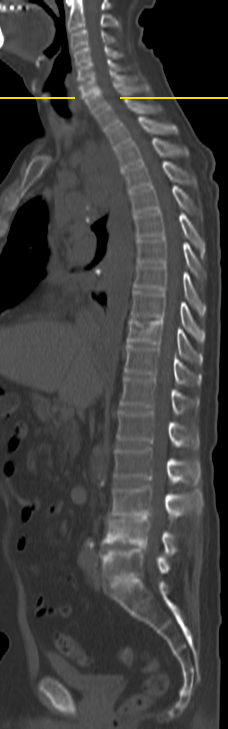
The yellow line on this side view shows where the following axial slice lies.
Level: C7.
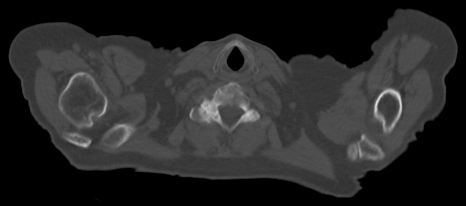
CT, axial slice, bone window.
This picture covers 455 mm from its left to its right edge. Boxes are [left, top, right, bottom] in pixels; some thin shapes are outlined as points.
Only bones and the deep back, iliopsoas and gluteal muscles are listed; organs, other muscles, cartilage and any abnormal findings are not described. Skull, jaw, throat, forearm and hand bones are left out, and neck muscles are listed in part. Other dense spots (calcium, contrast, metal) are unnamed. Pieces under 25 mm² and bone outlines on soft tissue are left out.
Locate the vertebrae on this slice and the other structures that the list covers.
| Structure | Location |
|---|---|
| part of C6 | [225, 83, 238, 87] |
| C7 vertebra | [194, 88, 258, 131] |
| part of T1 | [189, 106, 207, 122] |
| left clavicle | [348, 144, 357, 158] |
| right clavicle | [102, 124, 133, 147] |
| left humerus | [374, 86, 401, 133] |
| right humerus | [59, 71, 107, 129] |
| left scapula | [357, 134, 383, 159] |
| right scapula | [64, 128, 90, 147] |
| left deep back muscles (part) | [233, 126, 261, 153] |
| right deep back muscles (part) | [190, 124, 218, 151] |